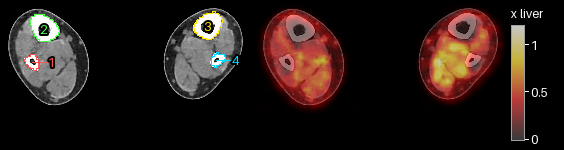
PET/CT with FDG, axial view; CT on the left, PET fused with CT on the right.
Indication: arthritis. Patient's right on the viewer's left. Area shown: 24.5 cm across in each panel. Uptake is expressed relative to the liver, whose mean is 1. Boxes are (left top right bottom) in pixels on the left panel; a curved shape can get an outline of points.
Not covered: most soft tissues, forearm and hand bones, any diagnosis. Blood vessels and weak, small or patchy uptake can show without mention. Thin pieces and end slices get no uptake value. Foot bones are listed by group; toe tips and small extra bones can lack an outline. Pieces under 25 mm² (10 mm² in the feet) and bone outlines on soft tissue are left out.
The slice passes through the lower legs.
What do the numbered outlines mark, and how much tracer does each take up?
1: right fibula
2: right tibia, mean uptake 0.1 times the liver's
3: left tibia, mean uptake 0.1 times the liver's
4: left fibula
There is a focus of increased uptake in the left lower leg, next to the left fibula (peak uptake 0.9 times the liver's mean), at (201 64 210 73). A blood vessel, other physiologic uptake, inflammation or a lesion can look like this.